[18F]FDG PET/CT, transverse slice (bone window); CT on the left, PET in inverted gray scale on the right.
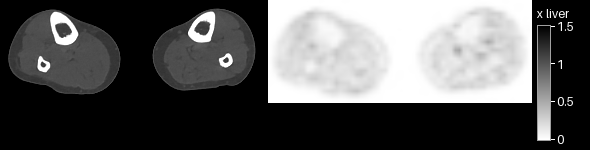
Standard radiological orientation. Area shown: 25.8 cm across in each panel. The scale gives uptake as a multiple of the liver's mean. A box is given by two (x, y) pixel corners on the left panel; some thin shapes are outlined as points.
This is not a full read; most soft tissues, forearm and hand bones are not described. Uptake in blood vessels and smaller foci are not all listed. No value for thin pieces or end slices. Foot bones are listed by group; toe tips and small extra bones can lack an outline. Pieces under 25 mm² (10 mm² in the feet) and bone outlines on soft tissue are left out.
Lower legs.
Left fibula at (219, 53)-(233, 67). Right fibula at (36, 56)-(50, 71). The left tibia is at (188, 9)-(216, 44), mean uptake 0.1 times the liver's. The right tibia is at (50, 11)-(78, 45), mean uptake 0.1 times the liver's.